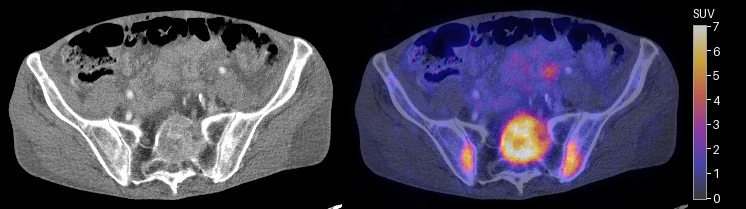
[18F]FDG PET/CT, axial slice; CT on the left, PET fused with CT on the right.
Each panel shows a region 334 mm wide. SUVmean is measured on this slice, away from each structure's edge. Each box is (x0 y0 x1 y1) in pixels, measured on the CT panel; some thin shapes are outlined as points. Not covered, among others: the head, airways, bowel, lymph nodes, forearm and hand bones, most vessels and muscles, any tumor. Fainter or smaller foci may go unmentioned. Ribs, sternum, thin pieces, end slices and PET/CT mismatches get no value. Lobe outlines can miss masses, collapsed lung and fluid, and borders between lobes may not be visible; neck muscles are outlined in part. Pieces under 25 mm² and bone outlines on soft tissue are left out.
The slice passes through the pelvis.
On this slice:
- Left iliac artery: (219 68 226 73)
- Right iliac artery: (125 89 132 97)
- Left iliac vein: (207 86 216 99)
- Left deep back muscles: (184 178 207 193); SUVmean 0.6
- Right deep back muscles: (141 182 165 198); SUVmean 0.6
- Left gluteus maximus: (236 143 290 180); SUVmean 0.5
- Right gluteus maximus: outline 39,151 52,152 71,163 87,166 112,178 130,193 111,193 63,176 43,164; SUVmean 0.5
- Left gluteus medius: outline 313,72 320,72 327,83 327,99 321,114 310,114 286,136 248,156 248,149 257,134 274,117 301,99; SUVmean 0.5
- Right gluteus medius: outline 16,95 22,95 30,108 51,128 89,149 95,160 82,162 34,144 14,122 11,108; SUVmean 0.4
- Left gluteus minimus: (270 86 301 116)
- Right gluteus minimus: outline 28,75 35,80 44,102 66,121 78,137 51,124 37,111 28,93; SUVmean 0.5
- Left iliopsoas: outline 287,57 289,65 280,85 260,107 239,110 217,93 216,81 227,74 235,75 248,91 258,91; SUVmean 0.8
- Right iliopsoas: (56 78 119 117); SUVmean 0.8
- Left ilium: outline 294,38 306,41 312,49 298,75 295,90 258,121 238,168 226,179 214,180 217,155 234,112 256,111 276,93 290,67; SUVmean 1.1 away from the focus
- Right ilium: outline 33,52 39,55 42,68 74,111 88,120 112,123 126,152 126,180 123,184 100,164 87,138 48,105 42,86 28,67 27,58; SUVmean 1.1 outside the focus
- Sacrum: (113 114 232 193); SUVmean 0.9 outside the focus
There is a focus of increased uptake at the edge of the sacrum (peak above SUV 7, the top of the scale), at (155 116 200 162). There is a focus of increased uptake in the left ilium (peak SUV 5.5 in this picture), at (218 144 232 173). A focus of increased uptake lies in the right ilium, at (117 147 124 167); peak SUV 5.5 in this picture.